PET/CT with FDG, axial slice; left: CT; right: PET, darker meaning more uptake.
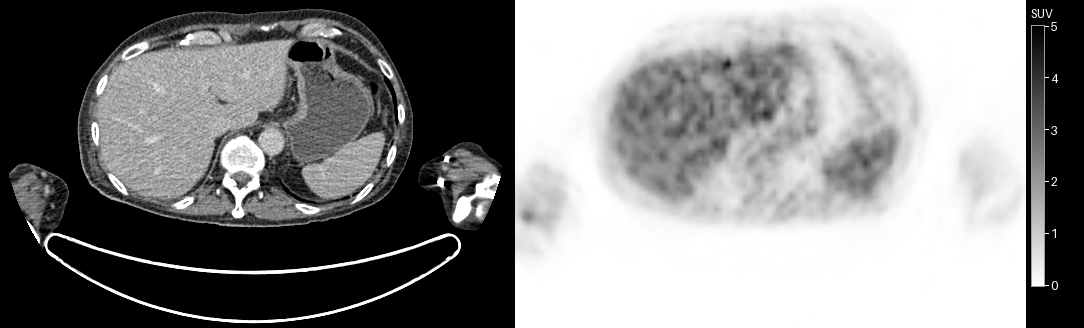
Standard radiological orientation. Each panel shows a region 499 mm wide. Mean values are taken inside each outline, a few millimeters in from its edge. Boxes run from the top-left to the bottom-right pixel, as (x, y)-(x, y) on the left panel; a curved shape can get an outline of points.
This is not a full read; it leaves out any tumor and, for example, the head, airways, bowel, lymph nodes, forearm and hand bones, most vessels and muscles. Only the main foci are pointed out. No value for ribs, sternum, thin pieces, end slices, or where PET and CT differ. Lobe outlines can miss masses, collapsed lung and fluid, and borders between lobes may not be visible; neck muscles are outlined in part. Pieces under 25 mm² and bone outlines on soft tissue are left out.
The slice passes through the abdomen.
| Structure | Location | Uptake |
|---|---|---|
| liver | (97, 39)-(292, 198) | SUVmean 2.5 |
| spleen | (302, 132)-(384, 198) | SUVmean 2.5, similar to the liver |
| stomach | (285, 39)-(370, 162) | SUVmean 0.9, well below the liver |
| aorta | (259, 128)-(284, 154) | SUVmean 1.8, below the liver |
| inferior vena cava | (207, 117)-(230, 136) | SUVmean 2.5, similar to the liver |
| left deep back muscles | (245, 196)-(295, 218) | SUVmean 1.2 |
| right deep back muscles | (193, 192)-(232, 213) | SUVmean 0.7 |
| left humerus | outline (494, 175) (499, 180) (493, 197) (475, 197) (470, 202) (468, 213) (455, 220) (459, 199) (472, 194) (477, 184) | SUVmean 0.3 |
| vertebrae (parts of two levels) | (222, 137)-(264, 187) and (225, 183)-(252, 216) and (259, 191)-(262, 198) | - |
| right ribs | (123, 43)-(147, 58) and (97, 75)-(107, 93) and (91, 122)-(98, 144) and (108, 174)-(125, 193) and (173, 197)-(193, 208) | - |
| left ribs | (379, 59)-(392, 78) and (397, 105)-(403, 122) and (388, 146)-(395, 165) and (353, 183)-(372, 202) and (296, 204)-(316, 212) | - |